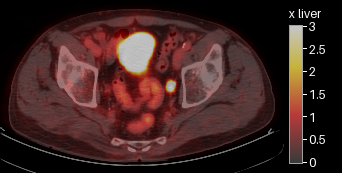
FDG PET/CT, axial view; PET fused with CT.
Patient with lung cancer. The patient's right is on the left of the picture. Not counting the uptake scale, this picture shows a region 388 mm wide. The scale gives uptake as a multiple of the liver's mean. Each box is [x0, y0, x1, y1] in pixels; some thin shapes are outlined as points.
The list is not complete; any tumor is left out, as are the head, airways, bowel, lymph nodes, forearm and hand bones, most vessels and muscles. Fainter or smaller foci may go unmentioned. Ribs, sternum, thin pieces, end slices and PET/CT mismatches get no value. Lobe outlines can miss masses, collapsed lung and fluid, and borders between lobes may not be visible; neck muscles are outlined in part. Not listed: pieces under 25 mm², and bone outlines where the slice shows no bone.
Pelvic level.
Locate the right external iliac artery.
At [85, 39, 93, 47].
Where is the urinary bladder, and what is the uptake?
At [121, 36, 153, 68]; peak above 3 times the liver's mean, the top of the scale.
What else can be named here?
Left gluteus medius: [226, 53, 260, 103]; mean uptake 0.2 times the liver's
Right external iliac vein: [91, 45, 100, 56]
Left iliopsoas: [184, 32, 222, 62]; mean uptake 0.3 times the liver's
Right ilium and acetabulum: [58, 47, 97, 107]; mean uptake 0.5 times the liver's
Sacrum: [111, 137, 165, 151]
Right gluteus medius: [19, 56, 51, 105]; mean uptake 0.3 times the liver's
Left gluteus minimus: [212, 47, 239, 98]; mean uptake 0.2 times the liver's
Left external iliac artery: [182, 41, 190, 50]
Right gluteus maximus: [20, 102, 110, 150]; mean uptake 0.3 times the liver's
Left external iliac vein: [173, 49, 184, 68]
Right iliopsoas: [54, 34, 91, 62]; mean uptake 0.4 times the liver's
Left gluteus maximus: [169, 100, 259, 147]; mean uptake 0.3 times the liver's
Right gluteus minimus: outline 44,50 49,53 50,72 68,99 51,90 39,75 38,62; mean uptake 0.3 times the liver's
Left ilium and acetabulum: [182, 44, 221, 107]; mean uptake 0.3 times the liver's
There is also increased uptake at [166, 81, 175, 91] (peak above 3 times the liver's mean, the top of the scale), outside the named organs.